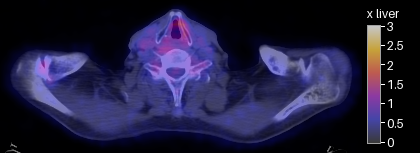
PET/CT with FDG, transverse slice; PET fused with CT.
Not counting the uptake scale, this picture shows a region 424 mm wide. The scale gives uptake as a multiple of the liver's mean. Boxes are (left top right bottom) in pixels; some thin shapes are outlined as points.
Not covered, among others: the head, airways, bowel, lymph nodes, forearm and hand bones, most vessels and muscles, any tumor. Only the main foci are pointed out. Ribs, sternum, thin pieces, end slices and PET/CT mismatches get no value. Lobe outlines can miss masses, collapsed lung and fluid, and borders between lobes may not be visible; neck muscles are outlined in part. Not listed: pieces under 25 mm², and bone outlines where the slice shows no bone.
Lower neck.
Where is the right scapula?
Outline 37,59 43,66 43,85 69,112 61,111 34,96 31,89 32,66.
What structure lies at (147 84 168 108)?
Right deep back muscles (part), mean uptake 0.4 times the liver's.
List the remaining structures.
Left deep back muscles (part): (185 84 203 110); mean uptake 0.4 times the liver's
Right clavicle: (43 55 83 79); mean uptake 0.7 times the liver's
Left scapula: outline 320,56 325,56 332,67 332,74 327,80 334,88 331,98 325,102 301,105 283,118 275,118 280,111 320,81 317,74 309,78 305,76 311,61 318,65; mean uptake 0.3 times the liver's
Left clavicle: (261 47 305 75); mean uptake 0.5 times the liver's
Vertebrae (parts of three levels): (158 49 187 65) and outline 187,57 191,66 204,61 210,61 211,64 202,69 198,77 185,81 178,106 174,103 168,83 164,79 153,78 144,65 160,68 163,59 176,66 and (206 75 209 82); mean uptake 0.8 times the liver's
A focus of increased uptake lies in the lower neck, near the midline, in front of the spine, at (173 21 185 35); peak uptake 1.6 times the liver's mean.